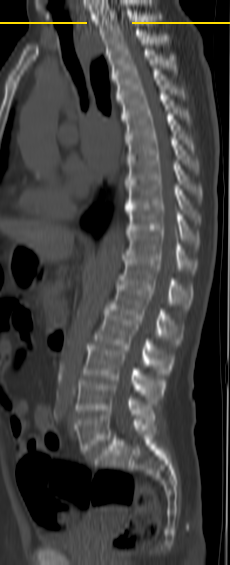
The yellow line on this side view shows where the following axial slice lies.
The line runs through the body of T1.
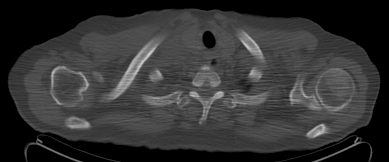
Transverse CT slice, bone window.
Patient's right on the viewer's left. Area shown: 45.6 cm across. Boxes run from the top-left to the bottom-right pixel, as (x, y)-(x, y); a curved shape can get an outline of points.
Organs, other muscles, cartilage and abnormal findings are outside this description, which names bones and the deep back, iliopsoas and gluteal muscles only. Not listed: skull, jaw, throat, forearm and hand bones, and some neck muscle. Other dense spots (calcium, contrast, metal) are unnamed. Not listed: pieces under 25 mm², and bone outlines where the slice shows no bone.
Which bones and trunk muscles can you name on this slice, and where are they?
Structures:
- T1 vertebra: (192, 67)-(220, 86) and outline (222, 92) (223, 95) (210, 104) (205, 120) (200, 123) (203, 106) (190, 94) (208, 98)
- Part of T2: (177, 95)-(188, 108) and (224, 98)-(234, 107)
- Left 1st rib: (248, 61)-(264, 81)
- Left 2nd rib: (231, 93)-(267, 104)
- Right 1st rib: (150, 69)-(162, 82)
- Right 2nd rib: (145, 91)-(182, 105)
- Left clavicle: outline (240, 31) (244, 32) (257, 45) (265, 60) (264, 63) (257, 62) (240, 39)
- Right clavicle: outline (156, 38) (160, 39) (158, 44) (142, 63) (130, 85) (115, 98) (100, 100) (103, 94) (118, 84) (142, 49)
- Left humerus: (314, 68)-(354, 113)
- Right humerus: (50, 66)-(88, 106)
- Left scapula: (289, 79)-(321, 110) and (307, 124)-(330, 137)
- Right scapula: (65, 115)-(88, 127) and (81, 96)-(86, 104)
- Left deep back muscles: (210, 102)-(230, 122)
- Right deep back muscles: (180, 102)-(199, 120)